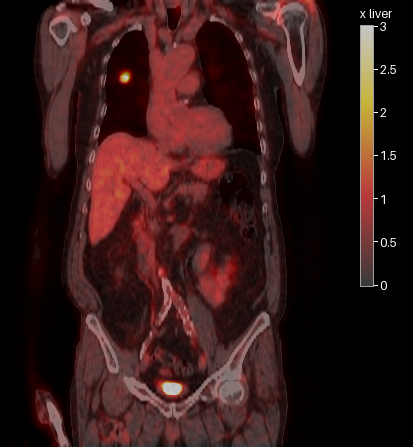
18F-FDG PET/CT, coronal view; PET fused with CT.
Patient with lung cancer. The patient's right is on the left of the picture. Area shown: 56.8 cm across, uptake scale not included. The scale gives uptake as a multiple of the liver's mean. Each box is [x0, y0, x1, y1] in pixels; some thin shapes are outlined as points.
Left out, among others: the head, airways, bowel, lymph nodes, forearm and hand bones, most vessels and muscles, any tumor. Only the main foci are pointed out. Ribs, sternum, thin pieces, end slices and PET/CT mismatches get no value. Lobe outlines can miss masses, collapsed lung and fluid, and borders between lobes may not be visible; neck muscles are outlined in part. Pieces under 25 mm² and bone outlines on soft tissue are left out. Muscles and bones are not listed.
The plane lies in the middle of the trunk.
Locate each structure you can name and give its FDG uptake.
Outlined structures:
- Urinary bladder: [157, 381, 187, 396]; peak above 3 times the liver's mean, the top of the scale
- Liver: [89, 131, 179, 246] and [186, 159, 190, 162]; mean uptake on this slice 1.0 times the whole liver's mean
- Left lower lobe: [234, 106, 260, 152]; mean uptake 0.2 times the liver's
- Right lower lobe: [99, 119, 145, 143]; mean uptake 0.2 times the liver's
- Right middle lobe: [102, 94, 146, 127]; mean uptake 0.3 times the liver's
- Left upper lobe: [196, 22, 253, 127]; mean uptake 0.2 times the liver's
- Right upper lobe: [106, 31, 148, 96]; mean uptake 0.2 times the liver's
- Pancreas: [178, 181, 206, 202] and [149, 219, 157, 230]; mean uptake 0.6 times the liver's
- Stomach: [191, 159, 224, 180]; mean uptake 0.9 times the liver's
- Left thyroid lobe: [181, 0, 188, 18]
- Right thyroid lobe: [157, 0, 165, 18]
- Myocardium: outline 194,106 217,106 218,109 221,109 233,131 231,143 228,144 226,149 222,149 221,152 212,152 211,155 190,152 186,146 185,134 182,128 189,134 191,143 199,147 200,150 213,150 214,147 219,147 220,144 223,144 227,137 225,125 222,124 218,115 215,115 214,112 192,112; mean uptake 0.5 times the liver's
- Right atrium: [144, 103, 183, 149]; mean uptake 0.8 times the liver's
- Left ventricle: [180, 113, 226, 149]; mean uptake 0.7 times the liver's
- Aorta: [154, 44, 194, 121] and [159, 269, 173, 293]; mean uptake 0.8 times the liver's
- Left iliac artery: [171, 294, 194, 333]; mean uptake 0.6 times the liver's
- Right iliac artery: [156, 297, 171, 324] and [140, 334, 151, 358]
- Left external iliac vein: [198, 356, 205, 371]
- Right iliac vein: [140, 353, 148, 371]
- Inferior vena cava: [148, 241, 154, 268] and [157, 144, 168, 155] and [152, 275, 157, 287]
- Portal and splenic vein: outline 127,178 137,178 140,181 144,190 148,191 151,197 154,197 155,208 147,205 146,200 140,196 139,191 135,187 132,187 and [185, 197, 189, 202]
- Pulmonary artery: [176, 75, 197, 93]; mean uptake 0.8 times the liver's
A focus of increased uptake lies in the right lung field, in or next to the right upper lobe, at [121, 72, 130, 80]; peak above 3 times the liver's mean, the top of the scale.